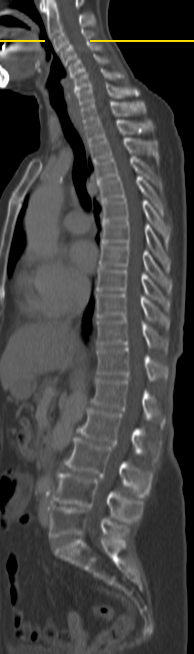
The yellow line on this side view shows where the following axial slice lies.
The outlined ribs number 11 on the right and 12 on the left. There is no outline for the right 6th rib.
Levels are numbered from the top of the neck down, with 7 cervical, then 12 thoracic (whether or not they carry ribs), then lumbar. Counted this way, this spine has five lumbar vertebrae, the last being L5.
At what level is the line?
The slice is at C3.
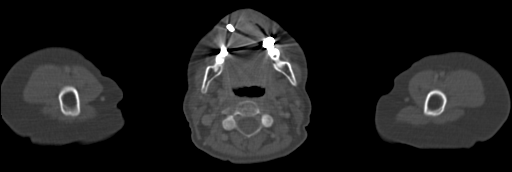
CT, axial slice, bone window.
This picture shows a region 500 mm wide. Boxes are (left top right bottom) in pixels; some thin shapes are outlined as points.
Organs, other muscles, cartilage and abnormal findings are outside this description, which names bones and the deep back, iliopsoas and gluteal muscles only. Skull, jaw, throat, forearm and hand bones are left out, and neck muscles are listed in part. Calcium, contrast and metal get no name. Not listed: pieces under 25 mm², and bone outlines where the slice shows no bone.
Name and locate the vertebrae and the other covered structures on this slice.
[{"structure": "C3 vertebra", "location": "(223 100 259 130) and (261 114 271 127) and (221 108 230 113)"}, {"structure": "part of C4", "location": "(264 114 273 122) and (248 129 259 136)"}, {"structure": "left humerus", "location": "(423 88 446 116)"}, {"structure": "right humerus", "location": "(58 85 80 116)"}]